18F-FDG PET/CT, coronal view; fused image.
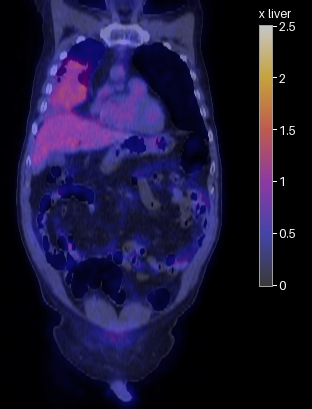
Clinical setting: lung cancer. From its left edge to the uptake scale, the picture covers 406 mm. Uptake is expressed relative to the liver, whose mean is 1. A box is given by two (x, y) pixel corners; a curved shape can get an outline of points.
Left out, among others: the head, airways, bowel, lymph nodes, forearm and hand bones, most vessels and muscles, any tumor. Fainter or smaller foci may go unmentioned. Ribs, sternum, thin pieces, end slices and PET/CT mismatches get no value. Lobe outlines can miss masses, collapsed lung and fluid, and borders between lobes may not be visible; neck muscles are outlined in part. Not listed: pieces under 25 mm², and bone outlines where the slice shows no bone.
The plane lies in the front part of the trunk.
Gallbladder, (47, 150)-(64, 164), mean uptake 0.5 times the liver's. Liver, (31, 112)-(129, 174), here 0.9 times the whole liver's mean. The left lower lobe is at (197, 125)-(206, 136). Left upper lobe (134, 44)-(202, 130): mean uptake 0.1 times the liver's. Right upper lobe at (69, 41)-(102, 68). The stomach is at (102, 134)-(175, 171), mean uptake 0.5 times the liver's. Myocardium at (133, 97)-(165, 133). The right atrium is at (91, 87)-(112, 121), mean uptake 0.7 times the liver's. The left ventricle is at (142, 106)-(162, 130), mean uptake 0.6 times the liver's. Right ventricle (105, 84)-(148, 130): mean uptake 0.7 times the liver's. Aorta at (110, 66)-(123, 80) and (117, 87)-(121, 90). Pulmonary artery at (130, 78)-(142, 83). Sternum at (105, 22)-(142, 46). Right ribs: (77, 37)-(83, 43) and (60, 53)-(66, 58) and (51, 66)-(56, 74) and (46, 84)-(50, 93) and (41, 103)-(46, 111) and (32, 122)-(36, 133) and (26, 156)-(30, 164). The left ribs are at (164, 44)-(170, 49) and (181, 56)-(186, 61) and (190, 72)-(194, 80) and (194, 91)-(199, 99) and (200, 109)-(205, 118) and (208, 131)-(212, 143) and (210, 162)-(214, 174).